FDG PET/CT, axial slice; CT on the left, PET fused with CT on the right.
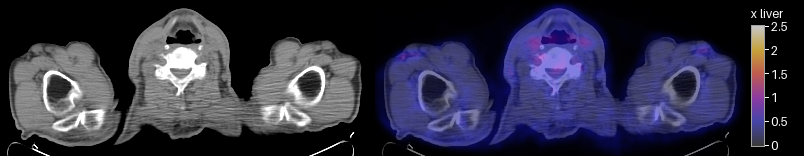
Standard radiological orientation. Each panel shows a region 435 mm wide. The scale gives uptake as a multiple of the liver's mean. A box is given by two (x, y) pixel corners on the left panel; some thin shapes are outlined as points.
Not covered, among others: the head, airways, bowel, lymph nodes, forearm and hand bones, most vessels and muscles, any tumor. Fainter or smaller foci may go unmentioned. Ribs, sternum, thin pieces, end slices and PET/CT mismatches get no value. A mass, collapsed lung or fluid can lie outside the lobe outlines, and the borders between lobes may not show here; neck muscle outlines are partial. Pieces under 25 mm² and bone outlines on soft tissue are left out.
The slice passes through the middle of the neck.
[{"structure": "left deep back muscles (part)", "location": "(189, 88)-(202, 104)"}, {"structure": "right deep back muscles (part)", "location": "(161, 94)-(168, 101)"}, {"structure": "left clavicle", "location": "(277, 108)-(283, 118) and (267, 108)-(272, 111)"}, {"structure": "right clavicle", "location": "(81, 111)-(101, 123)"}, {"structure": "left humerus", "location": "(289, 66)-(325, 104)", "uptake": "mean uptake 0.1 times the liver's"}, {"structure": "right humerus", "location": "(43, 70)-(79, 114)", "uptake": "mean uptake 0.2 times the liver's"}, {"structure": "left scapula", "location": "(283, 102)-(308, 124)", "uptake": "mean uptake 0.3 times the liver's"}, {"structure": "right scapula", "location": "(54, 109)-(80, 130)", "uptake": "mean uptake 0.3 times the liver's"}, {"structure": "cervical vertebrae (parts of two levels)", "location": "(173, 48)-(189, 56) and (155, 52)-(205, 94)"}]